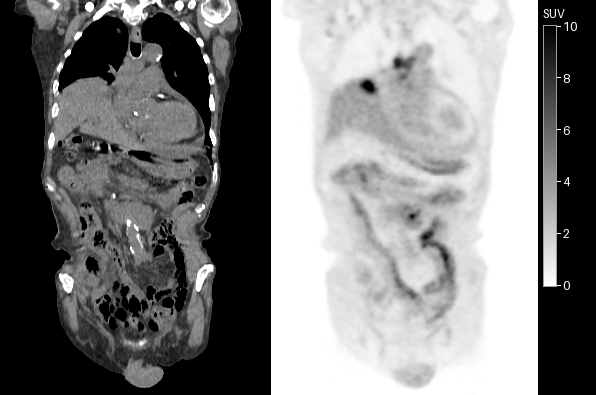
18F-FDG PET/CT, coronal view; left: CT; right: PET, darker meaning more uptake.
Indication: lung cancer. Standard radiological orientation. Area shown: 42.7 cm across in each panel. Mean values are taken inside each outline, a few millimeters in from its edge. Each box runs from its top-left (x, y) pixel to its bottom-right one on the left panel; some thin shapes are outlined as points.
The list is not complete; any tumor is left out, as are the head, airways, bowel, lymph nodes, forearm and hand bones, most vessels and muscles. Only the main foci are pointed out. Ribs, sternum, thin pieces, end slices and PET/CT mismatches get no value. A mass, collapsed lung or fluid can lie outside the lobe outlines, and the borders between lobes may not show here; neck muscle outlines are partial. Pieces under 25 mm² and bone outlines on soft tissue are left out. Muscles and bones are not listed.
The plane lies in the middle of the trunk.
The liver is at outline (86, 79) (95, 79) (106, 88) (110, 98) (111, 110) (121, 127) (130, 133) (138, 144) (143, 146) (150, 146) (151, 144) (177, 146) (181, 147) (179, 153) (167, 155) (148, 148) (126, 148) (118, 143) (98, 138) (95, 134) (81, 132) (78, 125) (68, 132) (63, 139) (55, 139) (55, 121) (59, 111) (59, 98) (62, 91) (72, 84) (81, 83), SUVmean about 3.4 outside the focus. Left upper lobe outline (157, 14) (169, 16) (195, 40) (199, 53) (206, 65) (207, 83) (209, 84) (209, 94) (207, 95) (209, 127) (207, 128) (207, 134) (209, 135) (210, 145) (205, 143) (205, 125) (196, 107) (179, 90) (174, 89) (166, 78) (161, 66) (163, 47) (155, 41) (148, 41) (143, 36) (142, 30) (145, 21): SUVmean about 0.7, well below the liver. The right upper lobe is at (58, 16) to (125, 89), SUVmean about 0.7, well below the liver. Stomach (145, 151) to (195, 178): SUVmean about 3.9, similar to the liver. Myocardium outline (166, 100) (182, 100) (190, 105) (195, 112) (197, 121) (195, 136) (186, 139) (170, 138) (154, 124) (151, 118) (159, 113) (157, 105) (159, 102) (165, 102): SUVmean about 1.9, below the liver. Right atrium (114, 98) to (138, 131): SUVmean about 2.9, similar to the liver. Left ventricle, (161, 107) to (193, 136) and (152, 105) to (158, 115), SUVmean about 2.5, below the liver. Right ventricle, (136, 118) to (176, 143), SUVmean about 2.8, below the liver. The aorta is at (126, 218) to (142, 252) and (126, 90) to (144, 111) and (144, 44) to (160, 59), SUVmean about 3.0, similar to the liver. The left external iliac or femoral artery is at (176, 328) to (179, 334). Right common iliac artery: (136, 260) to (139, 262). Pulmonary artery, (137, 68) to (161, 90), SUVmean about 3.1, similar to the liver.
Focal uptake in the liver, at (87, 79) to (105, 94): peak over SUV 10, where the scale ends. There is a focus of increased uptake in the chest, near the midline, next to the right upper lobe (peak SUV 8.8 in this picture), at (122, 56) to (143, 80).
There is increased uptake outside the named organs at (148, 223) to (180, 282), (136, 211) to (147, 220), (135, 290) to (144, 297), (124, 277) to (130, 287), (90, 174) to (94, 182) and (161, 195) to (167, 201) (highest among them: peak SUV 9.8 in this picture).